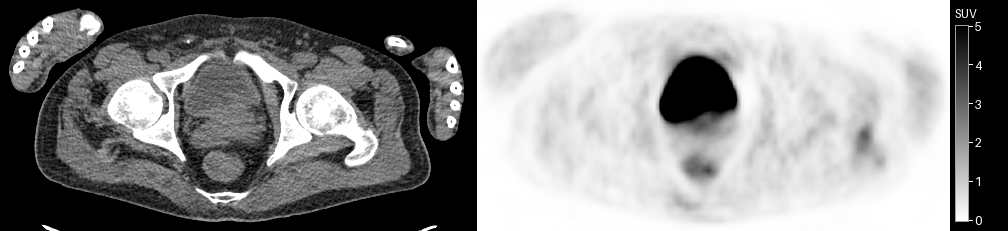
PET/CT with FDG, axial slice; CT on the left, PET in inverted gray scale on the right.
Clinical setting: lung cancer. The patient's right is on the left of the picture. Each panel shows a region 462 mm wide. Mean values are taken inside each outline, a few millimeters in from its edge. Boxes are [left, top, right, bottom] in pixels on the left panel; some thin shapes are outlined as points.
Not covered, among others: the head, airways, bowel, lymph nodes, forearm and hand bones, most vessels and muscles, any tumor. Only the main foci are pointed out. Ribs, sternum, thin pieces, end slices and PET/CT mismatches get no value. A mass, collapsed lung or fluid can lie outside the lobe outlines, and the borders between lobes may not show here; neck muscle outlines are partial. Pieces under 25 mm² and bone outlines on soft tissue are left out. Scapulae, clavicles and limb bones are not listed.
Pelvis.
Left iliac or femoral artery: [305, 54, 317, 64]. Right iliac or femoral artery at [147, 49, 157, 61]. Left iliac or femoral vein: [292, 52, 304, 68]. The right iliac or femoral vein is at [158, 51, 169, 64]. Left gluteus maximus, [245, 153, 404, 208], SUVmean 0.7. Right gluteus maximus, outline 67,143 90,156 110,162 138,160 172,169 191,185 197,194 197,202 181,204 155,188 137,182 88,178 68,164 64,156, SUVmean 0.5. The right gluteus medius is at [61, 102, 100, 150], SUVmean 0.7. Right gluteus minimus: [88, 111, 106, 128]. Left iliopsoas, [310, 59, 354, 101], SUVmean 0.5. The right iliopsoas is at [108, 49, 149, 71], SUVmean 0.3. Left hip bone outline 242,50 258,55 274,70 296,82 288,110 313,130 308,143 291,147 271,164 268,164 269,156 276,150 282,132 280,108 285,93 278,81 262,80 247,64 236,60 236,53: SUVmean 0.9. The right hip bone is at outline 208,53 212,55 173,90 172,127 182,158 166,147 136,138 134,130 150,124 167,103 165,93 151,81 153,76 178,70, SUVmean 0.8. Sacrum: [197, 190, 247, 203].
There is increased uptake at [182, 56, 259, 123] (peak above SUV 5, the top of the scale).